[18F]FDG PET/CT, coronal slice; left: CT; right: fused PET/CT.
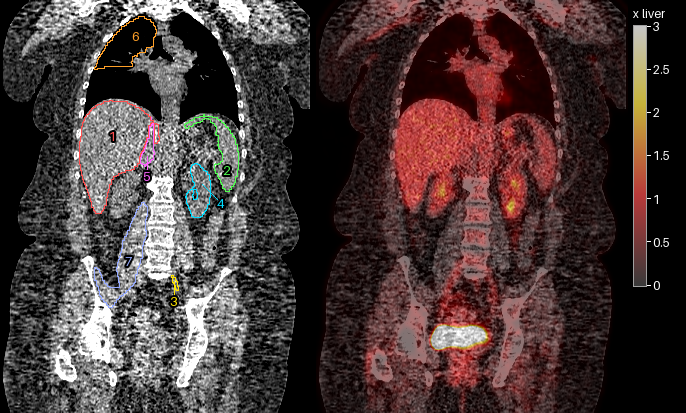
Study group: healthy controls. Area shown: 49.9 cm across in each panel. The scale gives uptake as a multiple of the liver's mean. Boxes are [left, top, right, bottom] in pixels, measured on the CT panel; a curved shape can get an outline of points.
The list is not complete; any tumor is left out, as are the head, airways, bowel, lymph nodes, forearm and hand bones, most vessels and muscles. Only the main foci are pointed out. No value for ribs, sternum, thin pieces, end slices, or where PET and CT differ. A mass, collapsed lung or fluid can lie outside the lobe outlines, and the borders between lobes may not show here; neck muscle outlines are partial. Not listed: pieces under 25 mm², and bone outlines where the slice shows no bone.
The plane lies in the middle of the trunk.
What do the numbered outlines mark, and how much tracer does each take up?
1: liver, mean uptake on this slice 1.1 times the whole liver's mean
2: spleen, about 0.7 x liver
3: left iliac vein
4: left kidney, about 1.1 x liver
5: IVC, about 0.8 x liver
6: upper lobe of the right lung, about 0.2 x liver
7: right iliopsoas muscle, about 0.2 x liver
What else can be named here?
Left adrenal: [180, 149, 184, 153]
Right kidney: [112, 174, 134, 219]; about 1.0 x liver
Lower lobe of the left lung: [180, 83, 238, 128]; about 0.3 x liver
Lower lobe of the right lung: [84, 76, 160, 121]; about 0.3 x liver
Middle lobe of the right lung: [89, 67, 140, 85]; about 0.2 x liver
Upper lobe of the left lung: [171, 15, 235, 96]; about 0.3 x liver
Pancreas: [193, 151, 210, 163]; about 0.6 x liver
Stomach with its contents: [185, 127, 196, 138]
Left atrium: [151, 67, 175, 91]; about 0.8 x liver
Aorta: [161, 103, 179, 169] and [166, 40, 182, 53]; about 0.8 x liver
Right iliac vein: [129, 267, 143, 295]
Pulmonary artery: [176, 51, 189, 61] and [136, 59, 152, 68]; about 0.8 x liver
Left gluteus maximus: [220, 366, 235, 412] and [232, 331, 242, 358]; about 0.2 x liver
Right gluteus maximus: [55, 401, 64, 412]
Left gluteus medius: [211, 275, 240, 348]; about 0.2 x liver
Right gluteus medius: [53, 265, 87, 349]; about 0.3 x liver
Left gluteus minimus: [209, 330, 213, 336]
Right gluteus minimus: outline 89,297 91,297 93,303 90,317 73,345 69,349 65,349 74,337; about 0.3 x liver
Left psoas muscle: [174, 202, 191, 279]; about 0.1 x liver
Left iliacus muscle: [191, 277, 215, 295]; about 0.2 x liver
Left iliac bone, acetabulum and ischium: outline 223,268 228,268 230,271 210,297 203,310 202,324 206,332 206,348 196,362 187,384 179,387 176,384 176,379 183,367 185,347 190,333 190,321 185,311 186,305 192,297 206,296 218,282; about 0.4 x liver
Right iliac bone and acetabulum: [82, 256, 111, 362]; about 0.4 x liver
Right ischiopubic ramus and ischium: [108, 371, 115, 386]
Sacrum: [151, 272, 167, 279]
Right femur: [55, 350, 76, 381] and [79, 334, 100, 355]; about 0.2 x liver
Right humerus: [71, 0, 83, 8]
Left scapula: [219, 0, 249, 22]; about 0.4 x liver
Right scapula: [77, 0, 107, 17]; about 0.4 x liver
Vertebrae (parts of 7 levels): [154, 0, 165, 3] and [152, 3, 170, 18] and [160, 177, 170, 181] and [148, 186, 172, 201] and [148, 205, 174, 223] and [146, 227, 173, 245] and [146, 249, 171, 268]; about 0.6 x liver
Right ribs: [141, 7, 149, 11] and [120, 18, 128, 24] and [103, 34, 111, 41] and [94, 51, 99, 58] and [88, 66, 93, 72] and [83, 82, 87, 88] and [80, 98, 84, 104] and [79, 111, 82, 118] and [77, 129, 79, 137] and [74, 151, 78, 159] and [75, 171, 78, 178] and [83, 192, 84, 197]
Left ribs: outline 183,1 186,1 189,8 203,22 196,20 189,12 185,11 184,9 177,8 178,4 182,3 and [212, 32, 218, 37] and [222, 51, 228, 58] and [230, 67, 234, 74] and [235, 85, 239, 91] and [237, 101, 242, 107] and [238, 113, 243, 121] and [239, 130, 243, 138] and [242, 149, 246, 157] and [240, 173, 243, 181] and [232, 193, 235, 201]
On PET there is increased uptake at [193, 202, 195, 210], in or next to the left kidney (up to 2.2 x liver).
There is also increased uptake at [115, 325, 170, 349] (peak above the display maximum of 3 x liver).